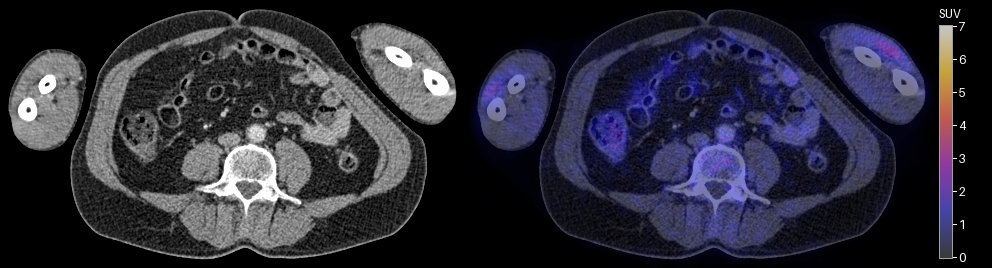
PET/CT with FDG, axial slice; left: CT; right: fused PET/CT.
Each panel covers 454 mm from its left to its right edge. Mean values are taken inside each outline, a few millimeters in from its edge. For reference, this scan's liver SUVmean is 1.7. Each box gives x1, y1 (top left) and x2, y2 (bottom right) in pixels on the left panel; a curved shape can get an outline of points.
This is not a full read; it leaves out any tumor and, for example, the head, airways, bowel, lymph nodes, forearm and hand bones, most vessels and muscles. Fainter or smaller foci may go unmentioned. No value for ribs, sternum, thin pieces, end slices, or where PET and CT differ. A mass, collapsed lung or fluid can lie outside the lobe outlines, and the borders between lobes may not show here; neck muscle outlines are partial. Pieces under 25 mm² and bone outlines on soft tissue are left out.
Abdomen.
[{"structure": "aorta", "location": "x1=246 y1=125 x2=265 y2=141", "uptake": "SUVmean 1.3, below the liver"}, {"structure": "inferior vena cava", "location": "x1=219 y1=133 x2=239 y2=147", "uptake": "SUVmean 0.9, below the liver"}, {"structure": "left deep back muscles", "location": "x1=251 y1=205 x2=310 y2=244", "uptake": "SUVmean 0.6"}, {"structure": "right deep back muscles", "location": "x1=183 y1=197 x2=241 y2=244", "uptake": "SUVmean 0.6"}, {"structure": "left psoas", "location": "x1=275 y1=140 x2=308 y2=190", "uptake": "SUVmean 0.6"}, {"structure": "right psoas", "location": "x1=185 y1=142 x2=221 y2=178", "uptake": "SUVmean 0.7"}, {"structure": "vertebra", "location": "outline 246,145 262,148 270,154 274,162 274,183 282,193 298,199 299,203 279,196 276,200 269,200 262,195 245,207 242,199 234,193 219,195 200,189 216,184 225,172 226,157 235,148", "uptake": "SUVmean 1.2"}]